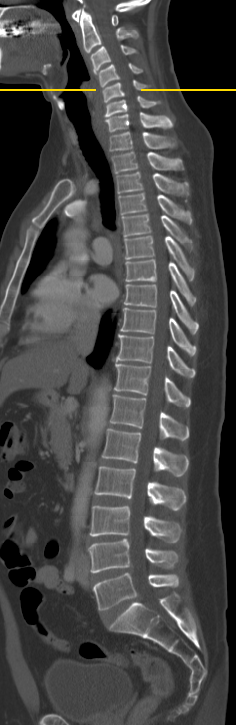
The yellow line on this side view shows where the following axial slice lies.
Level: C5.
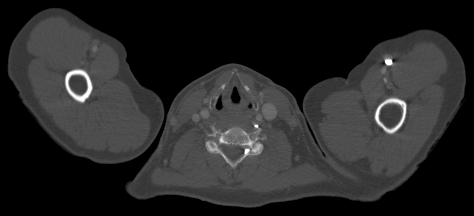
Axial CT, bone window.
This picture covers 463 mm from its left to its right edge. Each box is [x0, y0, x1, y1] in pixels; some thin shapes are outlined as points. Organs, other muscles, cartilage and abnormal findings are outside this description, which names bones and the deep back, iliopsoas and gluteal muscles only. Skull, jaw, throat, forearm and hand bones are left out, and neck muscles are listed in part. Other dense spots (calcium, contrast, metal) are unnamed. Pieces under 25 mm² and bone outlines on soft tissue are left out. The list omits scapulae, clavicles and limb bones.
C5 at [208, 126, 265, 145] and outline 206,141 211,148 219,149 232,163 243,156 244,149 248,148 251,151 256,148 258,141 262,145 262,151 259,154 244,156 232,167 219,153 209,151 206,148. Part of C6 at [208, 141, 216, 147]. Left paraspinal muscles (part) at [241, 161, 257, 177].